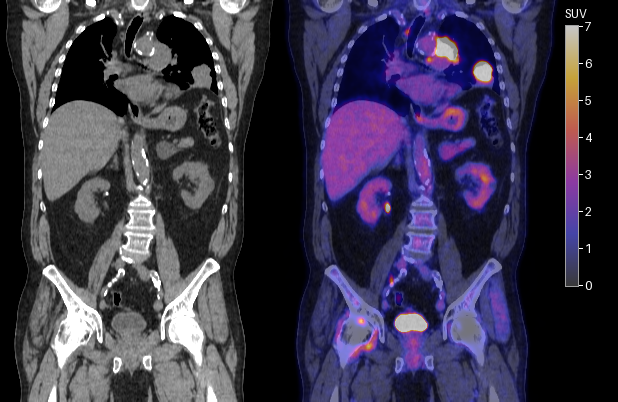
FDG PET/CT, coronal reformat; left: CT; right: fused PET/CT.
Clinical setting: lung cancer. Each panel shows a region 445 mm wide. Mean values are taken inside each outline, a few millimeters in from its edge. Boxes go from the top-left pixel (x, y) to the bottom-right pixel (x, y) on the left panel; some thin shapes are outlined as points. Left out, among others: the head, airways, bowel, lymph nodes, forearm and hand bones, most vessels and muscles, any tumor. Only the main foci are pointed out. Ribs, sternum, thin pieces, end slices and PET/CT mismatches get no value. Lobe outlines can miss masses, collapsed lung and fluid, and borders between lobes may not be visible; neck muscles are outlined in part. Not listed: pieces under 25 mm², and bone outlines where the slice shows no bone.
The plane lies in the middle of the trunk.
| Structure | Location | Uptake |
|---|---|---|
| left adrenal gland | (161, 147) to (176, 159) | - |
| right adrenal gland | (110, 153) to (117, 169) | - |
| urinary bladder | (112, 312) to (145, 333) | peak over SUV 7, where the scale ends |
| left kidney | (173, 162) to (214, 208) | SUVmean about 3.0 |
| right kidney | (74, 177) to (109, 222) | SUVmean about 3.0 |
| liver | (40, 100) to (125, 201) | SUVmean about 2.7 |
| right lower lobe | (52, 79) to (125, 115) | SUVmean about 0.7 |
| right middle lobe | (60, 68) to (104, 82) | SUVmean about 0.9 |
| left upper lobe | (157, 16) to (217, 92) | SUVmean about 0.8 outside the foci |
| right upper lobe | (63, 18) to (115, 69) | SUVmean about 0.8 |
| pancreas | (177, 137) to (193, 148) | SUVmean about 2.0 |
| stomach | (148, 107) to (186, 131) | SUVmean about 2.9; within 1 cm of its outline or inside it: peak SUV 4.8 in this picture |
| left atrium | (120, 77) to (156, 101) | SUVmean about 2.3 |
| aorta | (130, 133) to (148, 182) and (135, 39) to (152, 53) | SUVmean about 2.4 |
| left iliac artery | (149, 270) to (162, 299) | - |
| right iliac artery | (112, 269) to (123, 282) and (101, 283) to (110, 296) | - |
| left iliac vein | (132, 262) to (148, 280) and (153, 300) to (161, 311) | SUVmean about 1.9 |
| right iliac vein | (115, 258) to (122, 268) and (99, 300) to (105, 308) | - |
| inferior vena cava | (117, 119) to (123, 125) | - |
| portal and splenic vein | (173, 139) to (176, 141) | - |
| pulmonary artery | (149, 53) to (167, 69) and (107, 65) to (123, 74) | SUVmean about 2.3 |
| left gluteus medius | (208, 274) to (224, 326) | SUVmean about 1.8 |
| right gluteus medius | (29, 288) to (47, 334) | SUVmean about 0.7 |
| left gluteus minimus | (196, 281) to (209, 329) | SUVmean about 1.0 |
| right gluteus minimus | (48, 283) to (61, 327) | SUVmean about 0.7 |
| left iliopsoas | outline (158, 216) (161, 219) (164, 236) (170, 242) (175, 253) (179, 278) (182, 279) (187, 276) (199, 263) (203, 262) (192, 282) (172, 301) (165, 301) (163, 284) (159, 273) (158, 228) (156, 224) | SUVmean about 0.6 |
| right iliopsoas | outline (117, 225) (119, 226) (118, 238) (95, 295) (95, 303) (90, 308) (69, 289) (63, 277) (67, 277) (81, 288) (86, 288) (91, 267) (99, 249) (110, 238) | SUVmean about 0.6 |
| left ilium and acetabulum | outline (208, 258) (217, 263) (218, 269) (206, 276) (200, 284) (192, 302) (193, 317) (176, 318) (164, 328) (164, 338) (162, 340) (160, 325) (163, 312) (167, 305) (193, 282) | SUVmean about 1.2 |
| left pubic bone | (142, 355) to (150, 369) | SUVmean about 1.1 |
| right ilium and acetabulum | outline (48, 265) (53, 265) (67, 287) (81, 302) (97, 312) (101, 323) (101, 341) (98, 341) (95, 331) (84, 326) (81, 322) (69, 322) (67, 318) (68, 311) (60, 291) (42, 273) | SUVmean about 1.3 |
| right inferior pubic (ischiopubic) ramus | (113, 356) to (120, 373) | - |
| left clavicle | (184, 0) to (192, 4) | - |
| right clavicle | (86, 0) to (94, 6) | - |
| left femur | (168, 316) to (203, 366) and (207, 383) to (216, 401) | SUVmean about 0.5 |
| right femur | (52, 318) to (92, 368) and (48, 383) to (55, 401) | SUVmean about 0.8 |
| left humerus | (219, 0) to (245, 13) | SUVmean about 0.5 |
| right humerus | (34, 0) to (60, 11) | SUVmean about 0.4 |
| vertebrae (parts of five levels) | (131, 0) to (148, 8) and (129, 197) to (149, 204) and (126, 209) to (153, 229) and (123, 232) to (151, 254) and (123, 258) to (130, 262) | SUVmean about 1.9 |
| right ribs | (94, 14) to (103, 20) and (76, 26) to (83, 32) and (66, 40) to (70, 48) and (59, 54) to (64, 62) and (55, 68) to (60, 76) and (52, 84) to (56, 90) and (49, 98) to (53, 106) and (43, 118) to (47, 127) and (38, 140) to (41, 148) and (38, 170) to (40, 178) and (40, 202) to (44, 211) | - |
| left ribs | (174, 11) to (184, 18) and (194, 23) to (201, 29) and (206, 39) to (211, 45) and (212, 53) to (217, 59) and (215, 65) to (219, 73) and (218, 83) to (222, 90) and (222, 98) to (226, 106) and (224, 119) to (228, 127) and (229, 144) to (232, 152) and (229, 174) to (231, 180) and (222, 205) to (226, 213) | - |
Increased uptake in or close to the left kidney lies at (199, 174) to (205, 182); peak SUV 5.0 in this picture. On PET there is increased uptake at (102, 204) to (108, 211), in or next to the right kidney (peak over SUV 7, where the scale ends).
Focal uptake at the edge of the left upper lobe, at (152, 35) to (176, 62): peak over SUV 7, where the scale ends. A focus of increased uptake lies in the left upper lobe, at (190, 60) to (210, 82); peak over SUV 7, where the scale ends. A focus of increased uptake lies in the chest, left of the midline, next to the pulmonary artery and the aorta, at (144, 56) to (149, 62); peak SUV 5.5 in this picture. There is a focus of increased uptake in the chest, right of the midline (peak SUV 4.5 in this picture), at (123, 30) to (126, 34).
There is also increased uptake at (108, 277) to (109, 282) (peak SUV 5.1 in this picture), outside the named organs. Uptake is also increased at (82, 342) to (89, 348) (peak SUV 6.1 in this picture).